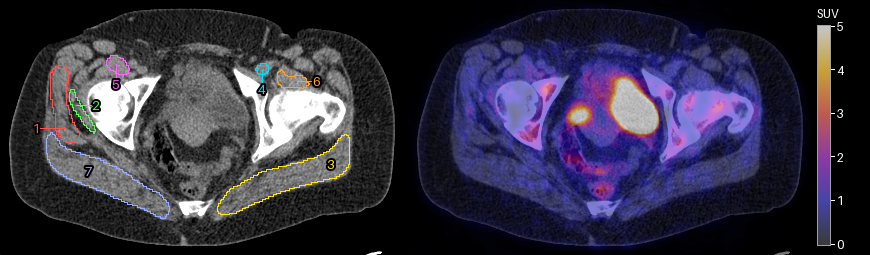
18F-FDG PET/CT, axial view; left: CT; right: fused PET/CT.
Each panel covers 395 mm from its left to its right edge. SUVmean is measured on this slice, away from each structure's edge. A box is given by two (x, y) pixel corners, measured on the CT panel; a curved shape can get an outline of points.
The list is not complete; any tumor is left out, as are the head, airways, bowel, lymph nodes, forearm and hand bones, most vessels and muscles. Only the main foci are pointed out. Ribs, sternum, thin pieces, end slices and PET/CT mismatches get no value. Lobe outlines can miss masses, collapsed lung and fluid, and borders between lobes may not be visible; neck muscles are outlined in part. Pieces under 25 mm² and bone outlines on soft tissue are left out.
The slice passes through the pelvis.
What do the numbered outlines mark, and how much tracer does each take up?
1: right gluteus medius, mean SUV 0.8
2: right gluteus minimus
3: left gluteus maximus, mean SUV 0.6
4: left femoral vein
5: right iliopsoas muscle, mean SUV 1.1
6: left iliopsoas muscle, mean SUV 0.9
7: right gluteus maximus, mean SUV 0.6
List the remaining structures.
Bladder: (162, 65)-(249, 130); peak above the display maximum of SUV 5
Right femoral artery: (129, 58)-(137, 67)
Right femoral vein: (137, 65)-(146, 73)
Left pelvic bone around the acetabulum: outline (233, 69) (265, 89) (263, 114) (266, 121) (271, 123) (273, 120) (291, 129) (288, 141) (254, 162) (252, 155) (260, 145) (257, 106) (253, 98) (241, 90); mean SUV 1.5
Right pelvic bone around the acetabulum: outline (158, 75) (159, 79) (137, 112) (132, 128) (132, 150) (113, 142) (96, 123) (116, 117) (124, 105) (129, 104) (124, 83); mean SUV 1.8
Coccyx or lowest sacrum: (180, 200)-(211, 214)
Left femur: (270, 90)-(345, 132); mean SUV 1.4
Right femur: (87, 80)-(130, 123); mean SUV 0.8
Increased uptake in or close to the bladder lies at (162, 109)-(179, 123) and (203, 78)-(250, 133); highest among them: peak above the display maximum of SUV 5.